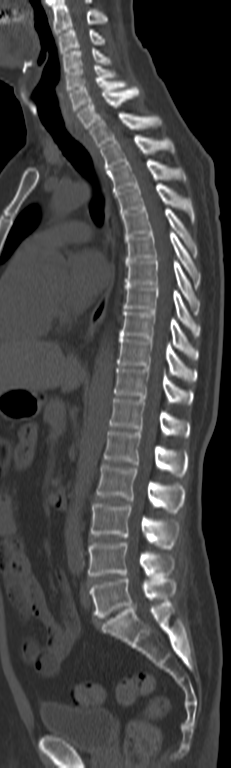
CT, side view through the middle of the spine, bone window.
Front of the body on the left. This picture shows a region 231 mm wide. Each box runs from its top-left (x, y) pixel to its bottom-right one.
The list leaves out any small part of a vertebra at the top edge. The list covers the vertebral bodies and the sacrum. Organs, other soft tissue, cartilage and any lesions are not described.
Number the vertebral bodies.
C2 at (53, 0) to (71, 32) (only partly shown). C3: (58, 33) to (77, 50). C4: (63, 51) to (81, 68). The C5 vertebra is at (66, 70) to (84, 89). The C6 vertebra is at (70, 89) to (88, 106). C7: (79, 106) to (96, 125). T1: (91, 123) to (111, 144). The T2 vertebra is at (101, 144) to (124, 165). T3: (109, 165) to (135, 188). The T4 vertebra is at (117, 189) to (143, 211). T5 at (123, 211) to (150, 233). The T6 vertebra is at (128, 236) to (155, 257). T7: (126, 258) to (157, 284). T8: (126, 288) to (158, 310). T9 at (123, 314) to (154, 338). T10: (119, 339) to (150, 365). The T11 vertebra is at (116, 369) to (147, 395). The T12 vertebra is at (111, 399) to (143, 427). L1: (105, 432) to (138, 461). L2 at (97, 465) to (135, 497). The L3 vertebra is at (92, 504) to (128, 534). L4: (89, 543) to (127, 575). L5 at (91, 579) to (130, 616). Sacrum and coccyx: (102, 606) to (196, 758).